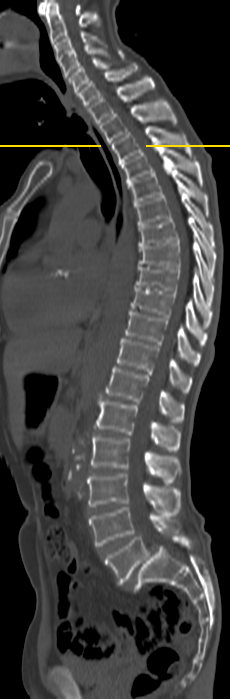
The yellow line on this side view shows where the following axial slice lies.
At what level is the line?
Level: T2.
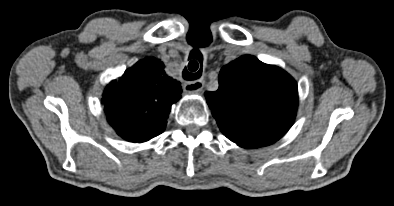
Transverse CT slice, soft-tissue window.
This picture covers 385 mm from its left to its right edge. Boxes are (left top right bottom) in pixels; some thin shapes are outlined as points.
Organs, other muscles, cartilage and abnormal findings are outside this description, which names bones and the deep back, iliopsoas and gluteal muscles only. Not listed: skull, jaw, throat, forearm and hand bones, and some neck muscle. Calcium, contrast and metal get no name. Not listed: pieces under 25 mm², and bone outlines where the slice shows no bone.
T2 at (176 96 207 124) and (183 141 198 175). Part of T3: (156 130 192 153) and (194 131 224 153). Left clavicle: (219 23 252 44). The right clavicle is at (144 19 183 42). Left scapula: outline 344,108 350,108 353,114 334,127 321,151 318,161 324,170 322,175 311,176 316,163 313,158 273,163 259,172 273,159 298,157 316,148 327,131 333,111. Right scapula at outline 49,96 64,102 68,123 78,135 99,143 118,162 92,143 78,142 70,152 74,171 64,168 67,144 59,117 44,104. Left paraspinal muscles at (196 150 224 170). Right paraspinal muscles at (156 147 186 170). Right ribs: (100 67 124 84) and (90 97 101 115) and (171 104 175 112) and outline 166,132 168,135 157,145 133,152 117,149 106,140 142,144. The left ribs are at (259 54 284 67) and (299 77 307 100) and (279 119 303 147) and (220 136 238 149).